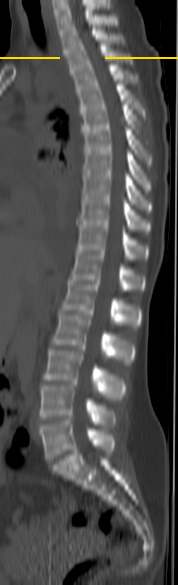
The yellow line on this side view shows where the following axial slice lies.
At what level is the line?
The slice is at T3.
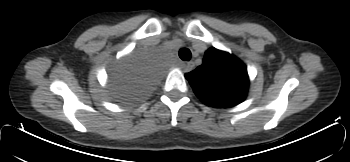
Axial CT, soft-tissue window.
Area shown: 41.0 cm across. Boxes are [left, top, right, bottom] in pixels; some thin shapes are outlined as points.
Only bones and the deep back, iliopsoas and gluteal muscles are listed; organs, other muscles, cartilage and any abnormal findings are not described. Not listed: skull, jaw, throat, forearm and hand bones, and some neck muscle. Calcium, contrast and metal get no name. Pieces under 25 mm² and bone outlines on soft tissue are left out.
| Structure | Location |
|---|---|
| T3 vertebra | [165, 69, 185, 91] and outline 163,96 174,103 186,98 188,99 188,101 182,104 176,111 174,125 171,123 171,109 161,99 |
| left 1st rib | [214, 44, 230, 53] |
| left 2nd rib | [248, 67, 255, 80] |
| left 3rd rib | [231, 100, 250, 111] |
| right 1st rib | [117, 45, 133, 58] |
| right 2nd rib | [98, 69, 106, 85] |
| right 3rd rib | [104, 103, 120, 111] |
| left clavicle | [186, 21, 214, 41] |
| right clavicle | [132, 19, 160, 39] |
| left scapula | outline 291,77 295,77 299,83 288,93 287,108 274,126 265,127 275,112 271,108 260,114 232,120 233,117 273,99 |
| right scapula | outline 55,80 65,82 90,108 79,108 74,113 84,130 76,129 65,116 64,99 50,89 |
| left deep back muscles | [178, 105, 202, 123] |
| right deep back muscles | [144, 104, 170, 123] |